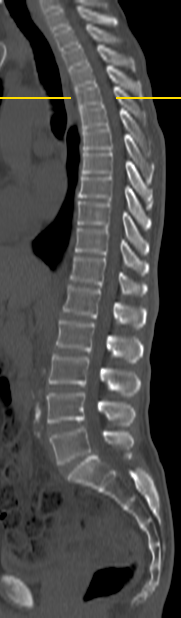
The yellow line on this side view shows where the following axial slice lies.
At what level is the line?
Level: T5.
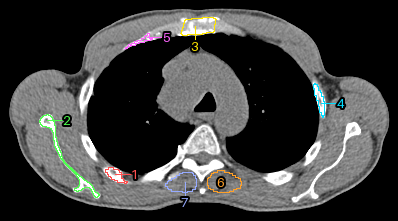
CT, axial slice, soft-tissue window.
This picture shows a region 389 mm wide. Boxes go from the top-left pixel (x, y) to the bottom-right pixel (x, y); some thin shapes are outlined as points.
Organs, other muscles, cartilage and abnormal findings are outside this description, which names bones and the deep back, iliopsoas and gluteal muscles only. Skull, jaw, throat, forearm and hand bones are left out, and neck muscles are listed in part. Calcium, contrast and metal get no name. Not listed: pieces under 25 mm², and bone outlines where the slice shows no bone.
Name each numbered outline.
1: right 5th rib
2: right scapula
3: sternum
4: left 3rd rib
5: right 2nd rib
6: left deep back muscles
7: right deep back muscles
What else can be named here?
T5 vertebra: (184, 124) to (218, 154) and (184, 161) to (223, 180)
Left 4th rib: (304, 143) to (320, 165)
Left 5th rib: (264, 172) to (290, 183)
Right 3rd rib: (80, 78) to (92, 111)
Right 4th rib: (82, 136) to (96, 160)
Right 6th rib: outline (179, 147) (185, 152) (180, 162) (169, 169) (160, 179) (145, 179) (148, 173) (173, 160)
Left scapula: outline (352, 122) (358, 125) (360, 131) (346, 140) (341, 158) (315, 181) (313, 189) (317, 196) (306, 194) (293, 200) (293, 197) (306, 191) (315, 177) (338, 158) (343, 149) (346, 126)